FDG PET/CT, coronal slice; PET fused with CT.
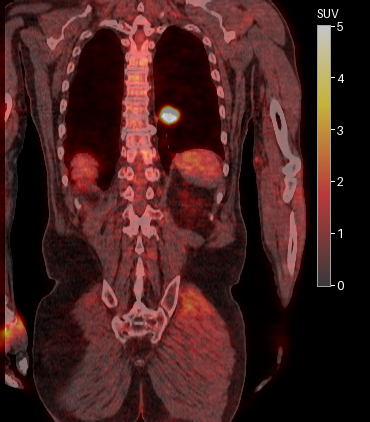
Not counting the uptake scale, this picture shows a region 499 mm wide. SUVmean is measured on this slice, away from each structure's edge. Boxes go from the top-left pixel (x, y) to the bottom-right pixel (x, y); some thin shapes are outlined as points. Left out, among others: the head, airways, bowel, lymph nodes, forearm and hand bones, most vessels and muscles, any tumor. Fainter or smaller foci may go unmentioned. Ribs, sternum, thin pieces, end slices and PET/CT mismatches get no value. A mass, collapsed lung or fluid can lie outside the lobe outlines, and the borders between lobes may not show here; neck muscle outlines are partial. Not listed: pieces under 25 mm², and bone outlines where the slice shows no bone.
The plane lies in the back part of the trunk.
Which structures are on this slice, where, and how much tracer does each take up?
Liver at (70, 154) to (96, 181). Lower lobe of the left lung, (154, 32) to (223, 170), mean SUV 0.4. Lower lobe of the right lung, (63, 58) to (121, 187), mean SUV 0.4. The upper lobe of the left lung is at (162, 26) to (182, 37). The upper lobe of the right lung is at (80, 30) to (121, 63), mean SUV 0.4. Spleen, (173, 148) to (220, 187), mean SUV 1.6. Left paraspinal muscles (144, 229) to (182, 305) and (144, 0) to (166, 22): mean SUV 0.8. Right paraspinal muscles (96, 223) to (135, 314) and (115, 0) to (135, 22): mean SUV 0.8. Left gluteus maximus, (149, 285) to (229, 421), mean SUV 1.0. The right gluteus maximus is at (76, 287) to (128, 417), mean SUV 0.7. Left iliac bone (160, 276) to (179, 316): mean SUV 0.9. Right iliac bone (101, 279) to (115, 307): mean SUV 0.9. Sacrum and coccyx (112, 289) to (166, 342) and (138, 360) to (140, 363): mean SUV 0.8. The left humerus is at outline (272, 98) (276, 99) (282, 111) (288, 149) (291, 154) (299, 159) (299, 168) (295, 175) (285, 175) (282, 170) (288, 159) (280, 149) (272, 123) (270, 112), mean SUV 0.5. The right humerus is at (4, 92) to (11, 117). Left scapula, outline (191, 0) (213, 0) (206, 7) (218, 13) (222, 27) (225, 30) (232, 30) (234, 37) (225, 42) (224, 32) (218, 17) (193, 5) (190, 3), mean SUV 1.1. Right scapula outline (87, 6) (89, 6) (89, 10) (86, 16) (78, 16) (67, 23) (62, 30) (63, 38) (58, 40) (53, 50) (51, 50) (48, 46) (47, 39) (59, 38) (62, 28) (68, 22) (69, 17) (80, 15): mean SUV 0.9. The vertebrae (parts of 17 levels) are at (138, 4) to (142, 10) and (159, 13) to (162, 18) and (133, 15) to (149, 25) and (119, 21) to (135, 35) and (143, 26) to (154, 35) and (129, 38) to (148, 55) and (127, 56) to (147, 70) and (126, 71) to (147, 85) and (126, 86) to (147, 100) and (124, 101) to (147, 115) and (124, 116) to (148, 130) and (126, 133) to (150, 147) and (140, 148) to (151, 162) and (127, 150) to (135, 162) and (126, 167) to (132, 179) and (145, 167) to (152, 179) and (122, 186) to (132, 200) and (146, 188) to (153, 198) and (122, 204) to (162, 237) and (150, 225) to (157, 239) and (122, 227) to (128, 233) and (135, 236) to (142, 252) and (136, 257) to (143, 273) and (134, 274) to (142, 288), mean SUV 1.7. The right ribs are at (99, 21) to (118, 29) and (80, 30) to (90, 38) and (121, 39) to (128, 46) and (72, 47) to (79, 55) and (125, 53) to (128, 61) and (66, 64) to (73, 72) and (62, 81) to (67, 91) and (60, 99) to (65, 113) and (59, 126) to (64, 136) and (121, 131) to (124, 138) and (57, 146) to (62, 158) and (121, 146) to (125, 157) and (118, 169) to (124, 177) and (62, 174) to (67, 185) and (75, 199) to (79, 207). The left ribs are at (185, 24) to (199, 31) and (155, 26) to (164, 33) and (202, 38) to (210, 46) and (149, 41) to (153, 48) and (148, 54) to (150, 61) and (209, 54) to (215, 63) and (212, 69) to (218, 80) and (218, 86) to (222, 97) and (219, 107) to (224, 117) and (152, 128) to (154, 134) and (221, 133) to (226, 143) and (152, 148) to (154, 155) and (223, 163) to (228, 175) and (154, 169) to (158, 179) and (216, 193) to (221, 202).
A focus of increased uptake lies in the left lung field, in or next to the lower lobe of the left lung, at (159, 107) to (179, 123); peak above the display maximum of SUV 5.